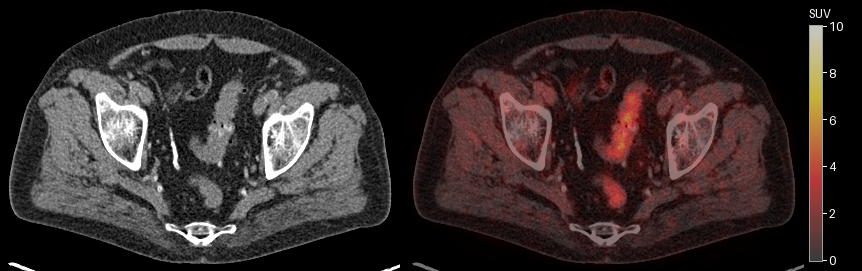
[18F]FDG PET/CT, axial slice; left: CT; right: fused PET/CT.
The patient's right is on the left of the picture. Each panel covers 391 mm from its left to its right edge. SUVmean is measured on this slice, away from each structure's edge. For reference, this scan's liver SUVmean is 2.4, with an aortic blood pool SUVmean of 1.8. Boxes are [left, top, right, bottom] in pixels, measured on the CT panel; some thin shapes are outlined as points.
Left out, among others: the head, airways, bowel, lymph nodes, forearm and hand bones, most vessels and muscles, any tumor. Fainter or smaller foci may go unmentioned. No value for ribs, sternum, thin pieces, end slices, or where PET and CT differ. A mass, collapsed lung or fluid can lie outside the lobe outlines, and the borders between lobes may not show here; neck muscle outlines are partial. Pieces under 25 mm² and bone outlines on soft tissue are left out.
The slice passes through the pelvis.
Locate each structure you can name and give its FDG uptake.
Outlined structures:
Left external iliac or femoral artery: [266, 89, 277, 101]
Right external iliac or femoral artery: [129, 82, 141, 91]
Left external iliac or femoral vein: [254, 94, 267, 114]
Right external iliac or femoral vein: [140, 86, 153, 104]
Left gluteus maximus: [238, 183, 362, 241]; SUVmean 0.7
Right gluteus maximus: outline 48,160 69,179 147,209 161,226 162,238 151,241 128,228 40,204 35,188; SUVmean 0.7
Left gluteus medius: [283, 120, 358, 193]; SUVmean 1.0
Right gluteus medius: [46, 106, 88, 174]; SUVmean 1.1
Left gluteus minimus: outline 326,111 336,115 327,147 308,167 292,174 291,169 314,141; SUVmean 1.1
Right gluteus minimus: [72, 100, 110, 159]; SUVmean 1.3
Left iliopsoas: [272, 83, 324, 111]; SUVmean 1.2
Right iliopsoas: [85, 74, 136, 104]; SUVmean 1.1
Left ilium and acetabulum: [263, 103, 313, 179]; SUVmean 1.2
Right ilium and acetabulum: [95, 92, 147, 170]; SUVmean 1.1
Sacrum: [166, 222, 234, 244]; SUVmean 0.6
Further areas of uptake in the abdomen or pelvis: [213, 134, 220, 150], [218, 111, 228, 123] and [225, 96, 230, 103]; highest among them: peak SUV 5.4 in this picture.